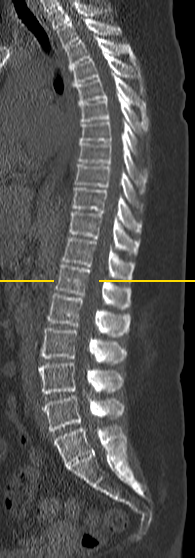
The yellow line on this side view shows where the following axial slice lies.
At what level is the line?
Level: L1.
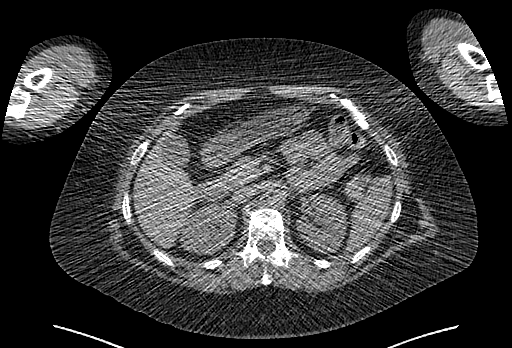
Transverse CT slice, soft-tissue window.
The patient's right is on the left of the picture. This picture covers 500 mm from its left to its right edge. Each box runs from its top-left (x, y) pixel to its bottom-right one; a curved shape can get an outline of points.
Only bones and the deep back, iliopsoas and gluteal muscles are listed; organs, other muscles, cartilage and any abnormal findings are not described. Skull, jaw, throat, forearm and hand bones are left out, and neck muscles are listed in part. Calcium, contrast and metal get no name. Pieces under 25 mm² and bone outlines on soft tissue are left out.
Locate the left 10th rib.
At (391, 202) to (400, 221).
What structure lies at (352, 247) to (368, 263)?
Left 11th rib.
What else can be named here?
L1 vertebra: (241, 209) to (293, 266)
Left humerus: (494, 98) to (500, 103)
Right 9th rib: (132, 142) to (146, 163)
Left 8th rib: (360, 119) to (367, 127)
Right deep back muscles: (197, 261) to (259, 289)
Right 10th rib: (123, 196) to (130, 221)
Part of T12: (263, 273) to (269, 283)
Right 11th rib: (155, 251) to (173, 264)
Left 9th rib: (386, 147) to (396, 164)
Right 12th rib: (204, 261) to (220, 267)
Left 12th rib: (314, 261) to (328, 267)
Left deep back muscles: (274, 261) to (334, 289)